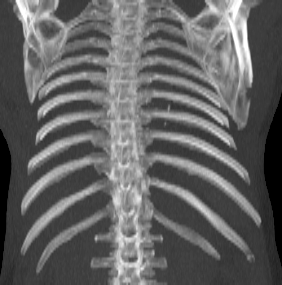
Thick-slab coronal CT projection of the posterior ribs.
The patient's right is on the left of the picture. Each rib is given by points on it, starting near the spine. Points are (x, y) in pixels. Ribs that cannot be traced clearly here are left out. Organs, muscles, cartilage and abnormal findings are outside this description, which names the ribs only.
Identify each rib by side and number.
Right 1st rib: (97, 6)
Right 2nd rib: (99, 15) (78, 19)
Right 3rd rib: (99, 26) (78, 30)
Right 4th rib: (99, 41) (78, 44)
Right 5th rib: (97, 58) (76, 60) (53, 72)
Right 6th rib: (95, 74) (74, 76) (52, 85)
Right 7th rib: (94, 93) (73, 96) (52, 103)
Right 8th rib: (94, 115) (74, 117) (53, 125)
Right 9th rib: (95, 135) (75, 139) (55, 148)
Right 10th rib: (97, 158) (76, 164) (56, 174)
Right 11th rib: (99, 185) (79, 195) (59, 207)
Right 12th rib: (101, 214) (80, 226) (60, 237)
Left 1st rib: (157, 4) (178, 10)
Left 2nd rib: (157, 14) (177, 20)
Left 3rd rib: (158, 26) (178, 32)
Left 4th rib: (157, 41) (177, 48)
Left 5th rib: (155, 59) (175, 64) (195, 72)
Left 6th rib: (153, 76) (173, 79) (194, 87)
Left 7th rib: (152, 92) (173, 96) (194, 103)
Left 8th rib: (153, 113) (174, 115) (195, 121)
Left 9th rib: (154, 134) (175, 137) (196, 144)
Left 10th rib: (155, 157) (176, 161) (197, 169)
Left 11th rib: (157, 182) (178, 190) (200, 206)
Left 12th rib: (159, 216) (180, 229) (201, 241)